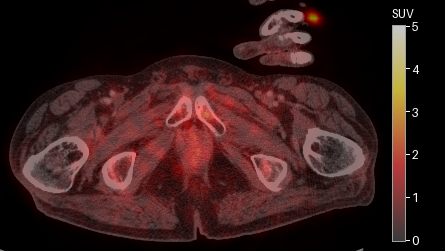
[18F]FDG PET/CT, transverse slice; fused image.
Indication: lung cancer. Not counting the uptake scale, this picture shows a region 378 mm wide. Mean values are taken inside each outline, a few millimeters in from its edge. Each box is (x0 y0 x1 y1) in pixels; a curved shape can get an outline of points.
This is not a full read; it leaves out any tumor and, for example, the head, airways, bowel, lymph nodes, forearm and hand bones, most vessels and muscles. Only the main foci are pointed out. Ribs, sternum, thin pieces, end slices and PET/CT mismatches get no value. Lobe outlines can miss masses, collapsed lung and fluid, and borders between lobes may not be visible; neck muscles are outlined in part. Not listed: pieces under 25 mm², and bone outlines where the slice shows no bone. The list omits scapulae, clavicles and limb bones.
Pelvic level.
Anatomy and uptake:
Left gluteus maximus: (220 187 350 223); SUVmean 0.6
Right gluteus maximus: (54 196 175 227); SUVmean 0.7
Left iliopsoas: (293 111 310 132); SUVmean 0.7
Right iliopsoas: (71 107 95 133); SUVmean 0.5
Left hip bone: (251 154 286 190) and (196 96 225 138); SUVmean 1.1
Right hip bone: (102 151 135 189) and (166 96 192 127); SUVmean 1.2